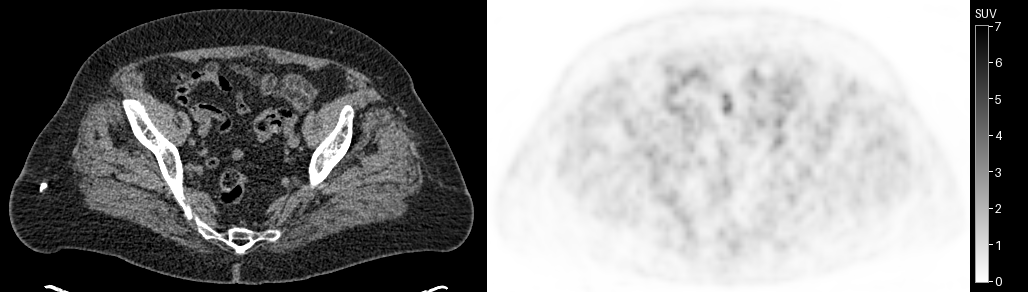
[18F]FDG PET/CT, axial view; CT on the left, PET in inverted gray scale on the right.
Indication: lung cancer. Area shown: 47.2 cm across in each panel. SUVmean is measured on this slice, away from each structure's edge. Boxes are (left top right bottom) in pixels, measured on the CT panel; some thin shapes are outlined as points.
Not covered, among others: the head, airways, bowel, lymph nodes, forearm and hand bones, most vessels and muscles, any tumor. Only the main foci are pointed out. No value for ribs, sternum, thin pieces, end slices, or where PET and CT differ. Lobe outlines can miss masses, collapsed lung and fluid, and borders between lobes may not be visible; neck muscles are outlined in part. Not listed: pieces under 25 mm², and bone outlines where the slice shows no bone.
The slice passes through the pelvis.
The left iliac artery is at (287 125 294 133). Right iliac artery: (189 138 194 144). The left iliac vein is at (288 133 299 148). Right iliac vein at (199 126 207 135). Left gluteus maximus, (282 187 405 246), SUVmean 0.7. Right gluteus maximus (82 178 198 248): SUVmean 0.7. Left gluteus medius, (328 121 413 191), SUVmean 0.9. The right gluteus medius is at (77 110 162 188), SUVmean 0.9. Left gluteus minimus outline 369,112 378,116 370,142 353,162 340,166 356,142 360,119: SUVmean 0.7. Right gluteus minimus, outline 109,104 116,104 122,110 131,131 153,155 153,162 148,162 120,140 106,111, SUVmean 0.7. Left iliopsoas, (302 89 368 145), SUVmean 1.0. Right iliopsoas, (125 87 188 143), SUVmean 1.0. Left hip bone (309 106 353 185): SUVmean 1.3. The right ilium is at outline 125,99 139,104 153,125 178,150 187,212 166,182 154,153 132,129 123,106, SUVmean 1.4. The sacrum is at outline 195,216 217,233 227,233 234,227 255,233 278,230 278,239 255,240 244,251 237,252 224,240 206,239 199,231 and (188 210 191 219), SUVmean 1.1.